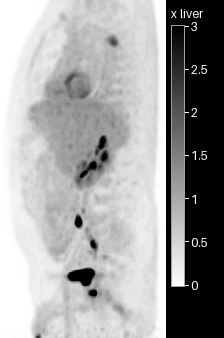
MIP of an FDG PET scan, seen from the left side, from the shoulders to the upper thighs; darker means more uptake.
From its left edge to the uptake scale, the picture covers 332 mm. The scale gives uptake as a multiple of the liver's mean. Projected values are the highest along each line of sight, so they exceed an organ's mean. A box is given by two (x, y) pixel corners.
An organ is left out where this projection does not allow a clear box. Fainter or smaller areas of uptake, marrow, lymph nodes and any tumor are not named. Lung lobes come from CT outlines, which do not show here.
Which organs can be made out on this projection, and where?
Visible uptake, head to foot:
Heart: (40, 57)-(103, 98); peak uptake 2.2 times the liver's mean
Liver: (26, 87)-(131, 185); projected value about 1.1 x the liver's mean
Urinary bladder: (63, 264)-(97, 285); peak above 3 times the liver's mean, the top of the scale
Kidney region: (69, 119)-(118, 193); peak above 3 times the liver's mean, the top of the scale
A focus of increased uptake lies at the level of the chest, at (107, 37)-(118, 47); peak uptake 2.2 times the liver's mean.
Further areas of uptake project over the abdomen or pelvis at (73, 214)-(82, 228), (87, 289)-(97, 298) and (89, 239)-(97, 250); highest among them: peak above 3 times the liver's mean, the top of the scale.